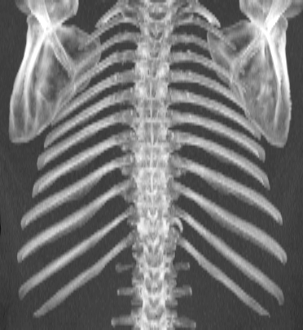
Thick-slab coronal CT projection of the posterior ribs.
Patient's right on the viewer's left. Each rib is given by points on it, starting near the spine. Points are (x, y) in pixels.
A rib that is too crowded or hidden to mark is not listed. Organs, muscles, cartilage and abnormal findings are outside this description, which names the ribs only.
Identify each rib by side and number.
Right 1st rib: (128, 7) (107, 15)
Right 2nd rib: (128, 18) (107, 26)
Right 3rd rib: (127, 36) (105, 46)
Right 4th rib: (124, 55) (103, 65)
Right 5th rib: (122, 77) (101, 86) (80, 100)
Right 6th rib: (121, 95) (100, 105) (80, 118)
Right 7th rib: (121, 117) (101, 124) (80, 136)
Right 8th rib: (122, 138) (101, 147) (80, 160)
Right 9th rib: (122, 162) (101, 172) (80, 188)
Right 10th rib: (122, 188) (102, 200) (82, 216)
Right 11th rib: (124, 215) (103, 230) (83, 247)
Right 12th rib: (124, 242) (104, 261) (83, 277)
Left 1st rib: (188, 7) (208, 14)
Left 2nd rib: (186, 20) (207, 25)
Left 3rd rib: (185, 38) (205, 45)
Left 4th rib: (183, 55) (203, 60)
Left 5th rib: (181, 76) (201, 80) (222, 89)
Left 6th rib: (180, 95) (200, 100) (221, 109)
Left 7th rib: (180, 117) (201, 120) (222, 130)
Left 8th rib: (180, 137) (201, 142) (222, 153)
Left 9th rib: (180, 162) (201, 171) (222, 183)
Left 10th rib: (180, 188) (202, 202) (224, 217)
Left 11th rib: (182, 213) (204, 232) (225, 250)
Left 12th rib: (183, 242) (204, 262) (225, 279)